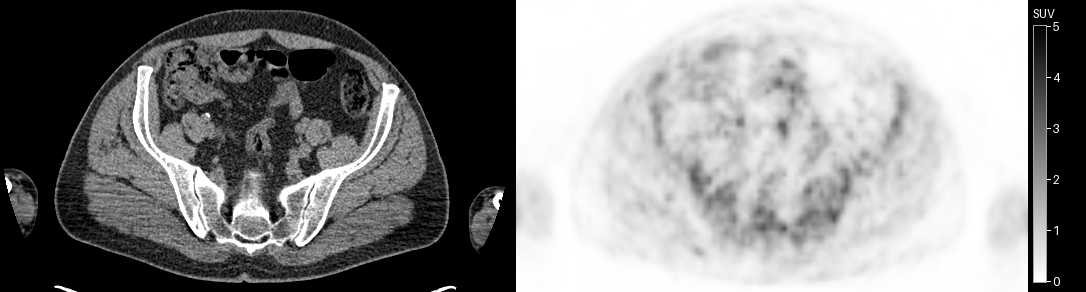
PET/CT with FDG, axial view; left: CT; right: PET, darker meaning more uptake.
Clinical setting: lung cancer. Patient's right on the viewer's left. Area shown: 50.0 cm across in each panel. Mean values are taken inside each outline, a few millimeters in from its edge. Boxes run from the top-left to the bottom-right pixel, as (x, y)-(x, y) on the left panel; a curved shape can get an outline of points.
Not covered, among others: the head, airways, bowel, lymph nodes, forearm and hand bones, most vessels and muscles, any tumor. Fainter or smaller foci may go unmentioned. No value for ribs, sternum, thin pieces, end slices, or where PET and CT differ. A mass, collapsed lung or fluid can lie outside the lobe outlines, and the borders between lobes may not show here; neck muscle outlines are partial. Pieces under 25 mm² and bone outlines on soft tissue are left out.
The slice passes through the pelvis.
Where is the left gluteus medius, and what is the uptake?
Outline (405, 111) (413, 115) (419, 129) (422, 143) (419, 174) (408, 184) (374, 194) (353, 207) (334, 213) (335, 198) (357, 178) (379, 168) (391, 156) (403, 130); SUVmean 0.8.
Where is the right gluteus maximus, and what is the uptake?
At (84, 174)-(208, 258); SUVmean 0.7.
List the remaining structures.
Right deep back muscles: (218, 245)-(234, 250)
Left iliopsoas: outline (377, 97) (379, 114) (367, 148) (344, 164) (334, 167) (321, 165) (318, 157) (321, 146) (304, 139) (301, 131) (304, 123) (309, 120) (327, 122) (332, 138) (345, 134) (359, 137) (365, 130); SUVmean 1.0
Left deep back muscles: (269, 248)-(280, 256)
Right ilium: outline (144, 65) (151, 68) (148, 130) (161, 149) (193, 166) (193, 188) (199, 202) (197, 216) (202, 233) (195, 233) (184, 218) (169, 174) (141, 144) (135, 131) (138, 66); SUVmean 1.9
Left iliac artery: (295, 123)-(302, 133)
Sacrum: (195, 172)-(311, 253); SUVmean 2.1
Left gluteus minimus: outline (397, 114) (400, 117) (399, 130) (387, 156) (376, 167) (354, 176) (354, 172) (367, 165) (380, 150); SUVmean 0.9
Right gluteus medius: outline (112, 92) (119, 94) (114, 123) (119, 141) (138, 162) (170, 183) (173, 189) (170, 199) (163, 199) (125, 177) (104, 173) (92, 164) (91, 135) (95, 118); SUVmean 0.7
Right iliopsoas: (147, 91)-(207, 157); SUVmean 1.0
Left ilium: outline (383, 83) (399, 89) (384, 142) (367, 164) (340, 182) (319, 230) (310, 241) (298, 245) (295, 239) (303, 227) (304, 211) (312, 190) (311, 178) (324, 169) (351, 162) (368, 148) (377, 127); SUVmean 2.0
Right iliac artery: (201, 114)-(210, 122)
Left iliac vein: (297, 143)-(311, 157)
Right gluteus minimus: outline (129, 82) (133, 82) (131, 124) (140, 144) (156, 165) (134, 153) (121, 133) (120, 97); SUVmean 0.9
Left gluteus maximus: (301, 197)-(411, 261); SUVmean 0.7
Right iliac vein: (208, 123)-(216, 137)